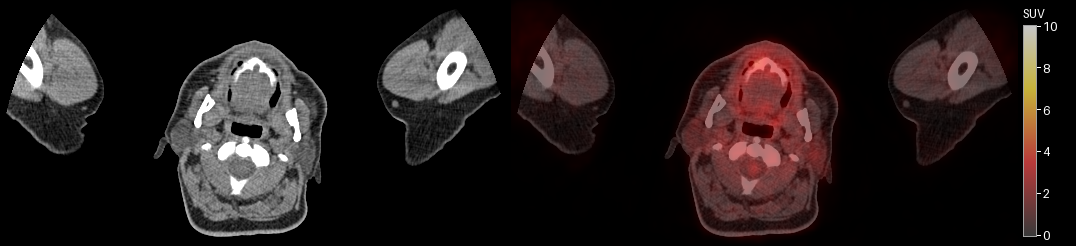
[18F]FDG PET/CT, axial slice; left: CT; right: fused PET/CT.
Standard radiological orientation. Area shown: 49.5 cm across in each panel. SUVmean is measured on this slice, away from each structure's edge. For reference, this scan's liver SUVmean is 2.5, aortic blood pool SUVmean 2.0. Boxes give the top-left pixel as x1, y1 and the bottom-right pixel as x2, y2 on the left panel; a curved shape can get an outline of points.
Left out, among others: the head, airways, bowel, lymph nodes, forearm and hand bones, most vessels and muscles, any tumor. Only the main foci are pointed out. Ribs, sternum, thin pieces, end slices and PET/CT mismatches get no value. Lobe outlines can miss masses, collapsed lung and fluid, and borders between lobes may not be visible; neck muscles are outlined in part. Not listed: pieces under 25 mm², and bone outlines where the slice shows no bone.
Level of the upper cervical spine.
Anatomy and uptake:
Left humerus: x1=437 y1=51 x2=466 y2=90; mean SUV 0.8
Right humerus: x1=20 y1=50 x2=42 y2=87; mean SUV 0.7
Cervical vertebrae (parts of two levels): x1=218 y1=142 x2=234 y2=159 and x1=201 y1=143 x2=210 y2=150 and x1=237 y1=143 x2=259 y2=164 and x1=254 y1=145 x2=268 y2=164 and x1=278 y1=154 x2=287 y2=161 and x1=231 y1=179 x2=243 y2=193